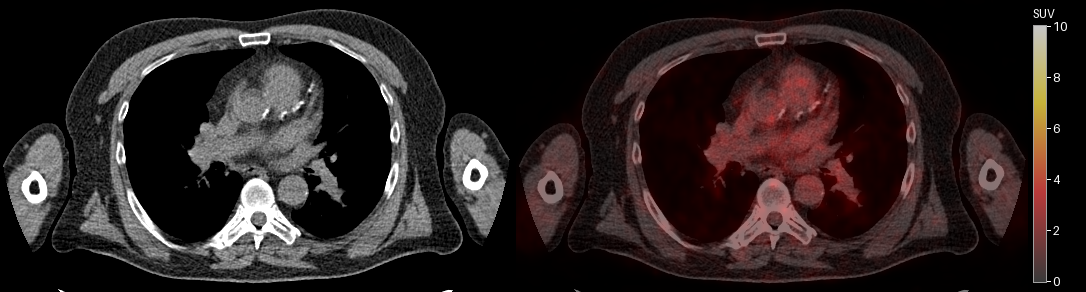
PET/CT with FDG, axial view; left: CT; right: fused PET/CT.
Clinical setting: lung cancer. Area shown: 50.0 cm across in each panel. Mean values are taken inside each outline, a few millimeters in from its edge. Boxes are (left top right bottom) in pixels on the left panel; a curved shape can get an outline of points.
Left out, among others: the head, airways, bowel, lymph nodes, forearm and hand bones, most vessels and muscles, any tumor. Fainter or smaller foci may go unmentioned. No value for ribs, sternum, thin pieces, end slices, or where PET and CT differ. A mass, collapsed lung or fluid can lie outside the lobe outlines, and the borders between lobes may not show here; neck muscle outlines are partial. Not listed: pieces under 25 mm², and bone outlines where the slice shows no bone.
Chest.
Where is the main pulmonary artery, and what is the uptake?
At (254 63 302 108); SUVmean about 1.9.
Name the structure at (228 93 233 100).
Right atrium.
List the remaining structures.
Left lower lobe: (292 176 384 237); SUVmean about 0.7
Right ribs: (141 55 171 74) and (118 103 128 120) and (117 143 125 163) and outline 127,192 133,193 164,240 185,248 169,246 152,234 135,214 and outline 238,209 242,217 222,239 222,246 220,248 205,246 234,217
Vertebrae (parts of two levels): (243 180 273 197) and outline 271,198 271,217 293,235 293,242 286,242 268,229 264,231 268,217 262,209 255,209 250,215 254,229 244,231 226,245 226,237 244,220 246,207 243,200 252,206 263,206 and (254 235 262 247); SUVmean about 1.1
Right deep back muscles: (218 235 251 260); SUVmean about 0.8
Sternum: (239 33 269 46)
Left ribs: (337 44 364 62) and (380 84 391 103) and (391 123 399 143) and (385 164 397 199) and (274 209 300 237)
Left atrium: (263 135 287 149)
Right upper lobe: outline 228,50 253,52 219,76 205,101 205,108 194,109 171,102 143,106 133,116 124,145 124,120 132,96 149,73 183,56 and (126 150 140 165); SUVmean about 0.4
Aorta: (278 175 308 205) and (232 95 267 122); SUVmean about 1.7
Right middle lobe: (126 103 207 166); SUVmean about 0.5
Pulmonary artery: (201 136 250 162) and (321 167 330 177)
Left upper lobe: (281 43 390 185); SUVmean about 0.5
Right lower lobe: (127 161 242 240); SUVmean about 0.6
Left humerus: (462 159 487 189); SUVmean about 0.6
Left deep back muscles: (261 237 302 260); SUVmean about 0.8
Right humerus: (22 171 46 202); SUVmean about 0.6